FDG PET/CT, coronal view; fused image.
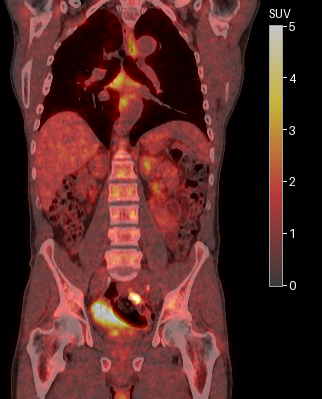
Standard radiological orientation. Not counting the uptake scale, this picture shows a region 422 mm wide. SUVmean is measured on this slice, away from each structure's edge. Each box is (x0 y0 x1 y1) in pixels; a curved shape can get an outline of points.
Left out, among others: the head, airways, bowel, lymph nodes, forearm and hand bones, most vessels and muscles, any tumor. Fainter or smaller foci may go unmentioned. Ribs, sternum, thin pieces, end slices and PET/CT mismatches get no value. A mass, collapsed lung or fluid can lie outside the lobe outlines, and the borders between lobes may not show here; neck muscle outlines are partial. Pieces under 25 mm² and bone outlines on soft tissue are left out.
The plane lies in the middle of the trunk.
Urinary bladder, (91 311 128 336), peak over SUV 5, where the scale ends. Left kidney, (138 157 178 194), SUVmean about 1.9, above the liver. Right kidney (88 155 106 177) and (75 169 88 192): SUVmean about 1.4, similar to the liver. Liver (35 112 98 209): SUVmean about 1.6. Left lower lobe (130 77 207 145): SUVmean about 0.4, well below the liver. Right lower lobe, (38 86 118 147), SUVmean about 0.5, well below the liver. Right middle lobe, (49 75 88 93), SUVmean about 0.3, well below the liver. The left upper lobe is at (135 9 200 91), SUVmean about 0.4, well below the liver. The right upper lobe is at (52 9 121 76), SUVmean about 0.4, well below the liver. Spleen, (141 122 207 162), SUVmean about 1.2, below the liver. Stomach: (145 139 161 153). Aorta, (117 96 142 134) and (137 37 154 55), SUVmean about 1.0, below the liver. The left iliac vein is at (138 270 159 302), SUVmean about 0.9, below the liver. Right iliac vein (90 268 103 295): SUVmean about 1.0, below the liver. Pulmonary artery: (144 67 159 87) and (96 75 101 78). Left gluteus medius (197 259 219 327): SUVmean about 0.8. Right gluteus medius, (23 255 47 329), SUVmean about 0.7. Left gluteus minimus, (188 279 204 329), SUVmean about 0.9. Right gluteus minimus, outline 48,270 55,277 59,290 59,299 51,316 41,325 38,325 39,320 47,310 49,298 51,297 51,288 47,278, SUVmean about 0.9. Left iliopsoas, outline 140,185 146,207 164,247 164,267 168,268 173,262 183,260 190,251 193,251 194,259 189,271 176,286 168,291 165,291 160,286 157,273 152,269 147,256 147,247 143,237 143,221 140,218 141,199 138,194, SUVmean about 0.8. The right iliopsoas is at outline 103,187 105,187 105,205 107,208 103,244 95,267 90,270 84,286 79,287 63,272 55,256 55,247 56,245 61,245 73,262 79,264 82,261 79,245 89,228 91,217 96,211, SUVmean about 0.8. Left ilium and acetabulum outline 195,242 201,242 205,245 207,254 198,266 187,294 186,310 190,315 190,319 189,321 173,321 169,323 159,332 163,344 159,342 156,346 152,346 155,328 157,327 167,292 176,287 187,276 187,273 190,272 195,263: SUVmean about 1.6. Left inferior pubic (ischiopubic) ramus (132 356 142 370): SUVmean about 1.3. Right ilium and acetabulum outline 48,238 51,238 53,242 53,256 58,267 72,284 81,290 83,310 92,346 88,346 85,342 83,344 79,342 85,332 72,319 58,317 55,314 60,302 60,288 48,260 40,252 41,245: SUVmean about 1.5. Right inferior pubic (ischiopubic) ramus (100 356 109 372): SUVmean about 1.4. Sacrum at (110 272 136 280). Left clavicle (175 0 189 6): SUVmean about 1.2. Right clavicle at (69 0 79 6). Left femur (162 318 218 398): SUVmean about 0.9. The right femur is at (26 317 81 398), SUVmean about 0.9. The left humerus is at (209 0 239 21), SUVmean about 0.5. The right humerus is at (24 0 51 12), SUVmean about 0.4. Left scapula, (209 11 228 36) and (193 0 201 10) and (225 84 227 98), SUVmean about 1.0. Right scapula (29 11 51 42) and (21 60 30 106) and (60 0 66 12): SUVmean about 0.9. Vertebrae (parts of 9 levels), (119 0 142 8) and (121 9 139 23) and (126 24 133 27) and (113 146 129 158) and (109 161 136 179) and (108 184 137 201) and (110 204 137 224) and (108 227 139 244) and (104 249 142 267), SUVmean about 1.9. Right ribs: (86 0 106 16) and (116 6 119 10) and (66 28 75 35) and (54 43 60 50) and (47 56 52 65) and (45 73 51 83) and (43 84 48 95) and (37 105 42 113) and (34 120 38 130) and (30 140 34 153) and (32 169 34 177) and (36 197 40 205). Left ribs: outline 149,0 159,0 163,6 170,9 172,11 173,20 160,6 154,5 and (141 7 144 12) and (180 32 187 40) and (194 52 198 61) and (198 67 201 78) and (201 84 205 93) and (202 101 207 110) and (204 114 209 125) and (207 129 212 139) and (210 148 213 160) and (209 174 212 183) and (205 200 209 207).
On PET there is increased uptake at (92 303 123 325), in or next to the urinary bladder (peak over SUV 5, where the scale ends).
There is a focus of increased uptake in the chest, near the midline, next to the aorta (peak SUV 3.4 in this picture), at (127 39 135 55). There is a focus of increased uptake in the chest, left of the midline (peak SUV 2.8 in this picture), at (134 82 137 85).
Further areas of uptake in the abdomen or pelvis: (133 296 137 301); peak over SUV 5, where the scale ends.